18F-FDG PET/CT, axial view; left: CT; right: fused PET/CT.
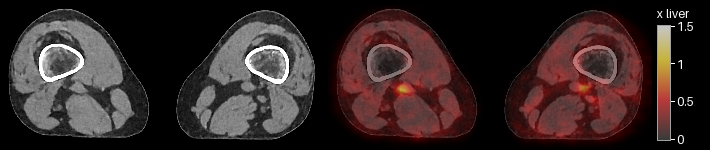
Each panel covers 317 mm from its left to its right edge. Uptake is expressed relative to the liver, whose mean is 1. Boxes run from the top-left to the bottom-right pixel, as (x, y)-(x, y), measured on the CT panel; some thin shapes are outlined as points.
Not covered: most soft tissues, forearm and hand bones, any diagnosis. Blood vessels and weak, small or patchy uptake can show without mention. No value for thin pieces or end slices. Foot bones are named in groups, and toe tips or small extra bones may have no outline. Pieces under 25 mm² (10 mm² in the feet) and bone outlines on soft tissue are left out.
Thighs.
Anatomy and uptake:
- Left femur: (245, 45)-(288, 84); mean uptake 0.1 times the liver's
- Right femur: (39, 43)-(84, 81); mean uptake 0.1 times the liver's